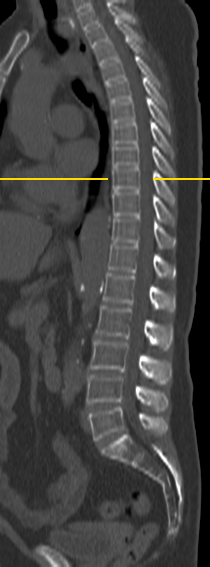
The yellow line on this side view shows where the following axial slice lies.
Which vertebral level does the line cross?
The line runs through the body of T9.
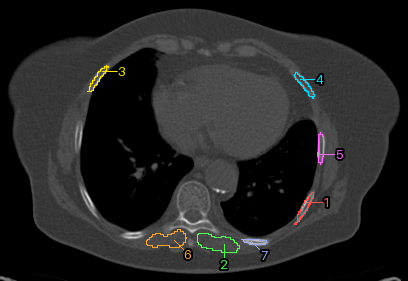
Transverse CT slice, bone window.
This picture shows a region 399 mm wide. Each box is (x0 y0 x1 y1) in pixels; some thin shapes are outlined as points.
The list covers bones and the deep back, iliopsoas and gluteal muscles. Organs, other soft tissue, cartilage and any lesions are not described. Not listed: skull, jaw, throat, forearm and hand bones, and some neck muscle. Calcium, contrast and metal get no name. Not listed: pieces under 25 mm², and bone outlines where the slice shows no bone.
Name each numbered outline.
1: left 8th rib
2: left deep back muscles
3: right 6th rib
4: left 6th rib
5: left 7th rib
6: right deep back muscles
7: left 9th rib
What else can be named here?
Part of T8: (187 239 193 244)
T9 vertebra: (163 182 219 235)
Right 7th rib: (75 122 82 151)
Right 8th rib: (80 186 99 219)
Right 9th rib: (123 231 145 238)